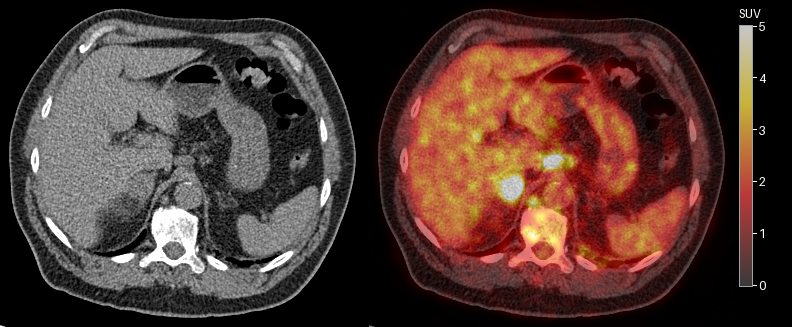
18F-FDG PET/CT, axial view; left: CT; right: fused PET/CT.
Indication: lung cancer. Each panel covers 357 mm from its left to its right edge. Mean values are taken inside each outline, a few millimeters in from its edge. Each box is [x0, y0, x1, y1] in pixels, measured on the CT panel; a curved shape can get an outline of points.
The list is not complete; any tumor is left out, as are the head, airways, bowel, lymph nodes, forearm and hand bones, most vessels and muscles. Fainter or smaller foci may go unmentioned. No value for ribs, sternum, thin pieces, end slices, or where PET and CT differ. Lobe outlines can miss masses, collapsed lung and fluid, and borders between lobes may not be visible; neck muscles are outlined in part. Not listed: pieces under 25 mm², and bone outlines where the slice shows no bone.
Abdominal level.
The right adrenal gland is at [138, 203, 143, 209]. Liver, [39, 46, 203, 246], SUVmean about 2.5. Left lower lobe: [226, 258, 251, 266]. The right lower lobe is at [109, 232, 145, 254]. Spleen, [236, 187, 317, 254], SUVmean about 2.3, similar to the liver. Stomach, [162, 61, 269, 191], SUVmean about 1.9, below the liver. The aorta is at [175, 181, 201, 208], SUVmean about 2.1, below the liver. Inferior vena cava at [146, 156, 166, 169]. Portal and splenic vein: [132, 132, 152, 146]. The left deep back muscles are at [178, 267, 251, 295], SUVmean about 0.8. Right deep back muscles [90, 264, 166, 285]: SUVmean about 0.7. The vertebra is at [139, 207, 203, 272], SUVmean about 3.0. Right ribs: [42, 98, 51, 117] and [32, 149, 37, 172] and [47, 219, 71, 248] and [113, 253, 134, 262]. The left ribs are at [321, 119, 326, 142] and [321, 181, 329, 206] and [259, 252, 291, 271] and [207, 256, 226, 269].
Focal uptake in the lower chest or upper abdomen, near the midline, at [160, 201, 168, 204]: peak SUV 4.4 in this picture.
There is increased uptake at [130, 175, 154, 200] and [173, 153, 198, 168] (highest among them: peak over SUV 5, where the scale ends).